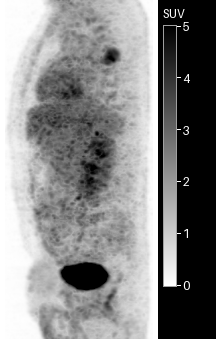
FDG PET maximum intensity projection (MIP), lateral view, front of the body on the left, shoulders to thighs, in inverted gray scale.
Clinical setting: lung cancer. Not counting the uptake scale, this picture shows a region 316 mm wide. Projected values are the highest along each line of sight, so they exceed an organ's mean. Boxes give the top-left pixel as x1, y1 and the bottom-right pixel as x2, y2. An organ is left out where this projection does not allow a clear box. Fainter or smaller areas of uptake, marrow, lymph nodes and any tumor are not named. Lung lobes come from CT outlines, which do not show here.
Heart, x1=31 y1=59 x2=95 y2=110, peak SUV 4.8 in this picture. Liver, x1=22 y1=88 x2=121 y2=192, projected value about SUV 3.0. Urinary bladder x1=58 y1=260 x2=108 y2=291: peak above SUV 5, the top of the scale. Kidney region, x1=69 y1=130 x2=116 y2=204, peak above SUV 5, the top of the scale.
There is a focus of increased uptake at the level of the chest (peak above SUV 5, the top of the scale), at x1=99 y1=49 x2=118 y2=65.